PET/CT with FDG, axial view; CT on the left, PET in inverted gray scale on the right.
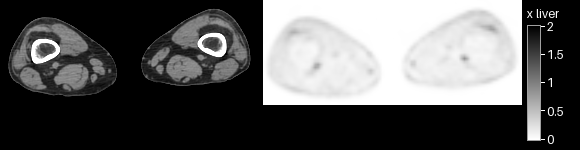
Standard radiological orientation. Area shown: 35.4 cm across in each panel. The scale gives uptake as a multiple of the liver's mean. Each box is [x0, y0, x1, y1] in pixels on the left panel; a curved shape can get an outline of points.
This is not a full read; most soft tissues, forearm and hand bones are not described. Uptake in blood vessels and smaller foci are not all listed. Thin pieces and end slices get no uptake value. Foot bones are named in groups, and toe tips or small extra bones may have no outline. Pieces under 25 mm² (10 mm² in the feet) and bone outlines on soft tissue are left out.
Thighs.
Left femur [198, 33, 225, 56]: mean uptake 0.1 times the liver's. Right femur [31, 39, 59, 63]: mean uptake 0.1 times the liver's.